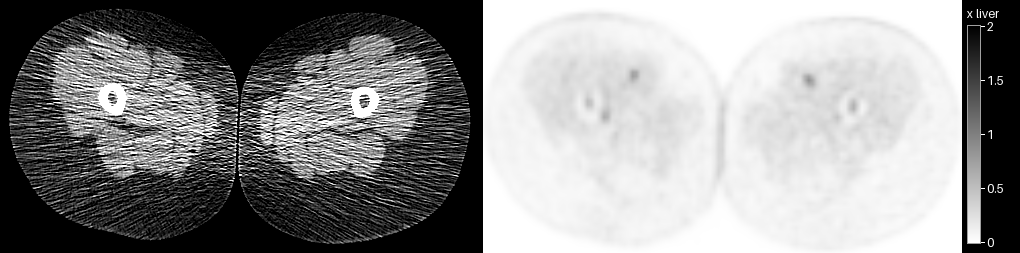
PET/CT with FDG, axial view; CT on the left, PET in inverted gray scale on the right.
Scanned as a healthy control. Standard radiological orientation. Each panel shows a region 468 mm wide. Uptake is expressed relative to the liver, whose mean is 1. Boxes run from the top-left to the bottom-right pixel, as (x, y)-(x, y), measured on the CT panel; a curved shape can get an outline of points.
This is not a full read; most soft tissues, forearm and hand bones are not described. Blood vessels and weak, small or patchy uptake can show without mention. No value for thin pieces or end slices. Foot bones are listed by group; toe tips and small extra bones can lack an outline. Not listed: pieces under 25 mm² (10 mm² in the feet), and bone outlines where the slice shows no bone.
Thigh level.
[{"structure": "left femur", "location": "(350, 86)-(379, 117)", "uptake": "mean uptake 0.3 times the liver's"}, {"structure": "right femur", "location": "(98, 82)-(126, 115)", "uptake": "mean uptake 0.3 times the liver's"}]